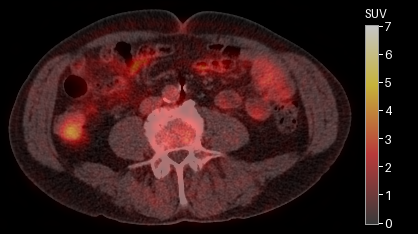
PET/CT with FDG, transverse slice; fused image.
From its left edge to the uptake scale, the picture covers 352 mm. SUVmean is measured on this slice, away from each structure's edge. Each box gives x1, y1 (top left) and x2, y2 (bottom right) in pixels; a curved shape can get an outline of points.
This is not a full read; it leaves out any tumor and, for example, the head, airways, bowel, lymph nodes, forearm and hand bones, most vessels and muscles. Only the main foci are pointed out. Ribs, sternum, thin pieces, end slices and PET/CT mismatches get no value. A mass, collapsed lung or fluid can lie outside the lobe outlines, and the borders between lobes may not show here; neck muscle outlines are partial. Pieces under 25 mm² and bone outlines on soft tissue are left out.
Abdomen.
[{"structure": "aorta", "location": "x1=162 y1=84 x2=180 y2=102", "uptake": "SUVmean 1.9"}, {"structure": "inferior vena cava", "location": "x1=139 y1=96 x2=161 y2=112", "uptake": "SUVmean 1.6"}, {"structure": "left deep back muscles", "location": "x1=188 y1=164 x2=255 y2=212", "uptake": "SUVmean 0.8"}, {"structure": "right deep back muscles", "location": "x1=113 y1=177 x2=177 y2=216", "uptake": "SUVmean 0.9"}, {"structure": "left psoas", "location": "x1=204 y1=110 x2=246 y2=151", "uptake": "SUVmean 0.8"}, {"structure": "right psoas", "location": "x1=111 y1=118 x2=146 y2=159", "uptake": "SUVmean 0.7"}, {"structure": "vertebrae (parts of two levels)", "location": "outline 175,107 189,112 201,124 200,145 220,153 201,166 194,160 184,164 181,169 184,205 179,197 178,172 172,163 161,167 160,177 155,176 149,163 135,168 128,166 143,163 155,155 155,149 145,134 152,116 and x1=190 y1=163 x2=195 y2=169 and x1=162 y1=166 x2=169 y2=176", "uptake": "SUVmean 2.0"}]